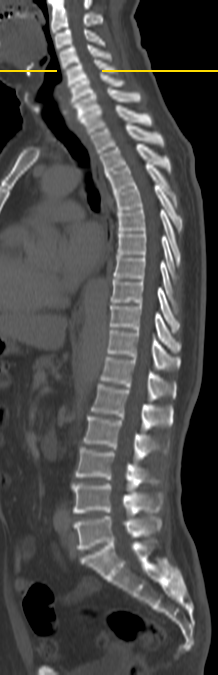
The yellow line on this side view shows where the following axial slice lies.
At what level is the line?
The line runs through the body of C5.
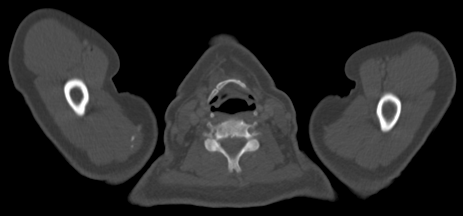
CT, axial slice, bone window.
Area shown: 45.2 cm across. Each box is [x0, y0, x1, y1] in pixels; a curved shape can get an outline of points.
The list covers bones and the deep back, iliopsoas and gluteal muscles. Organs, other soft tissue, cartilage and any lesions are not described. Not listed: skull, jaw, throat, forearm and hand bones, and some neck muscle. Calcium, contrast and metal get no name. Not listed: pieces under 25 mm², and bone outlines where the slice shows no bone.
The C5 vertebra is at [204, 120, 258, 171]. Left humerus at [376, 92, 400, 132]. The right humerus is at [64, 77, 89, 117]. The left deep back muscles (part) are at [242, 155, 261, 175]. Right deep back muscles (part) at [204, 161, 223, 175].